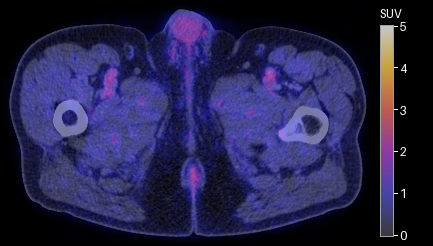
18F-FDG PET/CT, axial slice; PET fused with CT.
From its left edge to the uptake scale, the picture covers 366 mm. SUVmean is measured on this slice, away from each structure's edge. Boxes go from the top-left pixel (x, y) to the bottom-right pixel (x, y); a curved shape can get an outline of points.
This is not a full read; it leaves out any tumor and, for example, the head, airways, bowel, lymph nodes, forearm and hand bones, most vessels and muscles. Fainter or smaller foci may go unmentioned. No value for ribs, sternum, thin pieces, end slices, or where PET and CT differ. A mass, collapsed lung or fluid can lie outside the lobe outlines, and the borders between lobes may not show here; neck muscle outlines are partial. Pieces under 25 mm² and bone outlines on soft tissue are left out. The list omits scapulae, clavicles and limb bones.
Upper thighs.
[{"structure": "left gluteus maximus", "location": "(242, 161) to (342, 219)", "uptake": "mean SUV 0.6"}, {"structure": "right gluteus maximus", "location": "(43, 160) to (139, 219)", "uptake": "mean SUV 0.5"}]